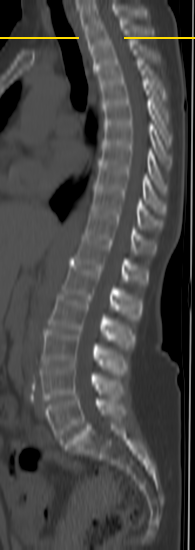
The yellow line on this side view shows where the following axial slice lies.
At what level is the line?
The line runs through the body of T2.
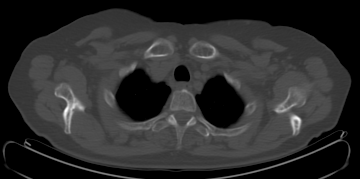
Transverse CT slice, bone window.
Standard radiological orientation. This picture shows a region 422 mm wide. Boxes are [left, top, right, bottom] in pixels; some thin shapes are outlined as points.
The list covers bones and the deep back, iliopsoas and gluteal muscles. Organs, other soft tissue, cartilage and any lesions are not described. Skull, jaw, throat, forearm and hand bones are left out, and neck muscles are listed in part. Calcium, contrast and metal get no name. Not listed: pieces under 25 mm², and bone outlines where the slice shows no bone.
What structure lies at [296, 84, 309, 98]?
Left humerus.
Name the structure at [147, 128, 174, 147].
Right deep back muscles.
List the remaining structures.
Left scapula: [273, 86, 305, 134]
Right 2nd rib: [105, 90, 114, 107]
Right 1st rib: [120, 61, 136, 76]
Right scapula: [55, 83, 85, 133]
Left 3rd rib: outline 198,113 213,127 219,129 226,130 247,126 234,135 214,134 196,117
Right 3rd rib: outline 165,111 167,113 147,129 128,129 122,125 123,123 145,122 159,116
Part of T3: [152, 115, 176, 131] and [196, 126, 208, 136] and [187, 117, 195, 125]
T2 vertebra: [170, 90, 195, 111] and [176, 124, 187, 147]
Left deep back muscles: [184, 130, 207, 149]
Left 2nd rib: [245, 103, 255, 114]
Left 1st rib: [225, 73, 239, 88]
Right clavicle: [142, 40, 171, 58]
Left clavicle: [192, 43, 219, 58]